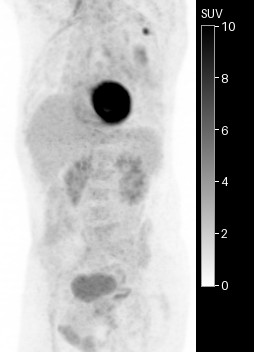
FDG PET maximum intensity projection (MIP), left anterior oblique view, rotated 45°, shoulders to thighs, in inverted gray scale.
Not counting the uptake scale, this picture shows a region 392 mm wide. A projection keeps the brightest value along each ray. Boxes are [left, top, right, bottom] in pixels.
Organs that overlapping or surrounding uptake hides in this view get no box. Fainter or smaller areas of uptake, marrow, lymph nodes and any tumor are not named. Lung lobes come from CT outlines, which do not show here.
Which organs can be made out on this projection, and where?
From top to bottom:
- Heart: [60, 66, 134, 129]; peak over SUV 10, where the scale ends
- Liver: [24, 93, 141, 189]; projected value about SUV 2.4
- Spleen: [120, 125, 162, 184]; projected value about SUV 2.2
- Left kidney: [110, 144, 150, 208]; peak SUV 4.9 in this picture
- Right kidney: [58, 146, 94, 210]; peak SUV 5.0 in this picture
- Urinary bladder: [69, 273, 119, 306]; peak SUV 5.7 in this picture
A focus of increased uptake lies in the chest, left of the midline, at [141, 26, 151, 36]; peak SUV 7.6 in this picture. Focal uptake in the lower neck, right of the midline, at [72, 0, 83, 16]: peak SUV 4.8 in this picture. There is a focus of increased uptake in the chest, left of the midline (peak SUV 4.5 in this picture), at [132, 47, 148, 66]. Focal uptake in the chest, near the midline, at [85, 47, 92, 58]: peak SUV 3.2 in this picture.